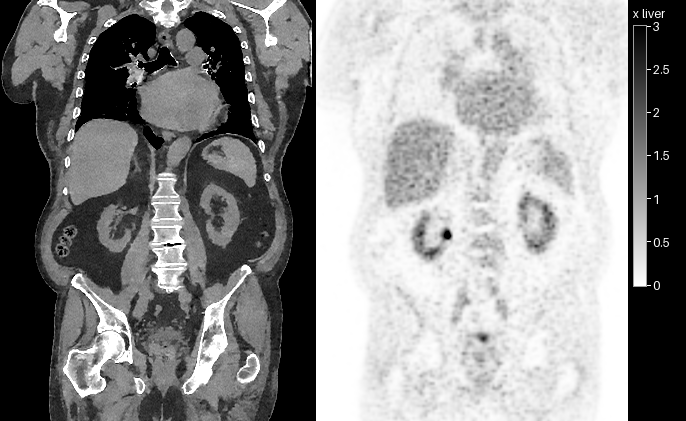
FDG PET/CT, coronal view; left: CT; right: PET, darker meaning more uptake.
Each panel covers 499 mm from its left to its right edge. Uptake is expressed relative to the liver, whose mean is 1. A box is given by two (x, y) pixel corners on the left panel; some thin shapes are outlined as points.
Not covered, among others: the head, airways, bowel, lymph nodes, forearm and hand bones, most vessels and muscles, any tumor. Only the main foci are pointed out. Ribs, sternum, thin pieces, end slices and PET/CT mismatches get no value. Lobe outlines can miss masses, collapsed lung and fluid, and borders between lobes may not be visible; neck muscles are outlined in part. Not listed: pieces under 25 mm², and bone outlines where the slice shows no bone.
The plane lies in the middle of the trunk.
On this slice:
- Right adrenal: (133, 156)-(139, 173)
- Left kidney: (200, 184)-(239, 244)
- Right kidney: (96, 205)-(130, 250)
- Liver: (68, 117)-(137, 204); here 1.0 times the whole liver's mean
- Lower lobe of the left lung: outline (227, 84) (243, 84) (246, 87) (249, 120) (256, 140) (248, 135) (230, 130) (220, 131) (198, 139) (206, 132) (216, 130) (229, 119) (230, 105) (222, 93) (222, 86); about 0.2 x liver
- Lower lobe of the right lung: (75, 87)-(140, 129) and (144, 127)-(162, 146); about 0.2 x liver
- Middle lobe of the right lung: (84, 79)-(130, 90)
- Upper lobe of the left lung: (184, 11)-(244, 85); about 0.3 x liver
- Upper lobe of the right lung: (84, 14)-(154, 83); about 0.2 x liver
- Spleen: (203, 136)-(256, 186); about 0.8 x liver
- Left atrium: (143, 72)-(212, 125); about 0.9 x liver
- Aorta: (166, 136)-(190, 168) and (175, 29)-(195, 49); about 0.8 x liver
- Left iliac vein: (178, 286)-(190, 301)
- Right iliac vein: (133, 280)-(148, 316); about 0.6 x liver
- Pulmonary artery: (185, 47)-(203, 65) and (129, 71)-(142, 79); about 0.9 x liver
- Left gluteus maximus: (228, 396)-(254, 420); about 0.2 x liver
- Left gluteus medius: (232, 275)-(264, 350); about 0.2 x liver
- Right gluteus medius: (60, 291)-(82, 351); about 0.3 x liver
- Left gluteus minimus: (223, 299)-(237, 349); about 0.2 x liver
- Right gluteus minimus: (75, 292)-(97, 346); about 0.2 x liver
- Left psoas muscle: (181, 202)-(204, 283); about 0.2 x liver
- Left iliopsoas muscle: (204, 275)-(236, 304); about 0.2 x liver
- Right iliopsoas muscle: outline (145, 212) (148, 212) (146, 221) (150, 260) (142, 283) (132, 295) (128, 306) (125, 310) (118, 309) (96, 294) (88, 285) (88, 282) (92, 282) (99, 287) (106, 287) (110, 291) (118, 292) (122, 289) (124, 262) (127, 259) (129, 247) (140, 229); about 0.2 x liver
- Left iliac bone, acetabulum and ischium: outline (243, 265) (248, 266) (250, 271) (242, 283) (231, 292) (222, 311) (222, 325) (226, 337) (226, 345) (213, 362) (211, 366) (212, 373) (206, 383) (200, 384) (191, 393) (185, 394) (183, 393) (183, 382) (192, 375) (197, 363) (197, 351) (199, 350) (202, 329) (204, 328) (206, 307) (212, 302) (221, 299) (235, 286); about 0.2 x liver
- Right iliac bone and acetabulum: outline (79, 272) (94, 294) (125, 315) (131, 346) (130, 364) (128, 361) (117, 360) (124, 354) (120, 341) (115, 335) (100, 334) (97, 329) (100, 317) (96, 306) (81, 290) (72, 285) (73, 276); about 0.3 x liver
- Right ischium: (134, 377)-(144, 394); about 0.3 x liver
- Sacrum: (166, 287)-(172, 291)
- Left femur: (236, 352)-(259, 383); about 0.2 x liver
- Right femur: (63, 330)-(123, 396); about 0.2 x liver
- Left scapula: outline (272, 0) (285, 0) (268, 16) (268, 30) (276, 36) (276, 41) (274, 44) (266, 44) (266, 21) (263, 15) (244, 5) (256, 7) (257, 9) (261, 7) (262, 9) (270, 4); about 0.4 x liver
- Right scapula: outline (37, 0) (55, 0) (57, 7) (62, 7) (67, 11) (75, 11) (65, 26) (64, 40) (56, 40) (54, 38) (54, 30) (61, 21) (57, 7) (48, 3) (38, 3); about 0.5 x liver
- Vertebrae (parts of 9 levels): (155, 0)-(163, 3) and (140, 0)-(190, 19) and (160, 22)-(173, 26) and (159, 172)-(171, 175) and (153, 179)-(178, 196) and (151, 202)-(181, 220) and (150, 226)-(182, 244) and (152, 245)-(187, 266) and (152, 269)-(184, 286); about 0.5 x liver
- Right ribs: (154, 15)-(156, 21) and (104, 19)-(115, 26) and (88, 37)-(95, 43) and (82, 54)-(88, 60) and (77, 70)-(83, 78) and (76, 87)-(81, 96) and (73, 107)-(79, 118) and (68, 130)-(73, 140) and (65, 156)-(69, 166) and (63, 187)-(65, 194)
- Left ribs: (212, 10)-(224, 16) and (232, 26)-(240, 31) and (241, 41)-(246, 48) and (244, 56)-(248, 63) and (244, 72)-(250, 80) and (247, 92)-(253, 103) and (251, 115)-(258, 126) and (259, 140)-(263, 151) and (264, 174)-(269, 181)
On PET there is increased uptake at (228, 206)-(229, 211), in or next to the left kidney (up to 2.2 x liver). On PET there is increased uptake at (101, 231)-(106, 236), (109, 250)-(120, 254) and (126, 230)-(134, 239), in or next to the right kidney (highest among them: peak above the display maximum of 3 x liver).
Further areas of uptake in the abdomen or pelvis: (165, 336)-(169, 340); up to 2.6 x liver.